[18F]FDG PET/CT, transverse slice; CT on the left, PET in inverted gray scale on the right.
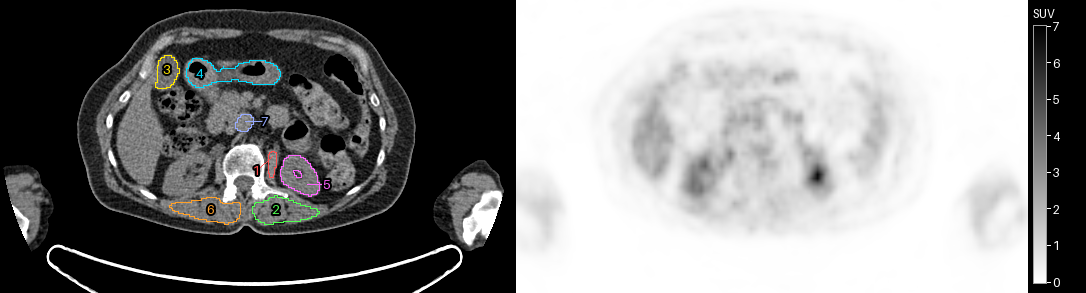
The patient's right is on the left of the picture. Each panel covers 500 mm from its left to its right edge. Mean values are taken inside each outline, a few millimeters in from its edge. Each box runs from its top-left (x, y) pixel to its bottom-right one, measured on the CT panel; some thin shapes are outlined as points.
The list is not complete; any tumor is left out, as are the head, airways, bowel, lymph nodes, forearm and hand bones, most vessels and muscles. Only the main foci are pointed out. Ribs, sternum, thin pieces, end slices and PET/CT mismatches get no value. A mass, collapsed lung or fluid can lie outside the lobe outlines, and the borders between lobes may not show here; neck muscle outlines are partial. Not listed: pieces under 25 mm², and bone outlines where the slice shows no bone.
The slice passes through the abdomen.
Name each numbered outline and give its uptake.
1: left psoas muscle
2: left paraspinal muscles, mean SUV 0.9
3: gallbladder, mean SUV 1.3
4: stomach with its contents, mean SUV 1.4
5: left kidney, mean SUV 2.8
6: right paraspinal muscles, mean SUV 1.2
7: aorta, mean SUV 2.2
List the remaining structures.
Right kidney: (163, 152) to (211, 194); mean SUV 3.0
Liver: (117, 69) to (162, 184) and (218, 62) to (234, 67); mean SUV 2.1
Pancreas: (212, 91) to (248, 116); mean SUV 1.4
IVC: (226, 120) to (234, 131)
Right psoas muscle: (215, 163) to (222, 181)
Left humerus: (463, 191) to (501, 242); mean SUV 0.5
Right humerus: (15, 209) to (28, 234)
Vertebra: (223, 145) to (287, 201); mean SUV 1.6
Right ribs: (120, 91) to (130, 101) and (107, 114) to (111, 127) and (109, 151) to (114, 165) and (141, 189) to (154, 197)
Left ribs: (371, 94) to (377, 105) and (380, 118) to (384, 128) and (378, 149) to (384, 164) and (348, 186) to (359, 193)
On PET there is increased uptake at (294, 166) to (307, 183), in or next to the left kidney (SUV up to 6.7 here).